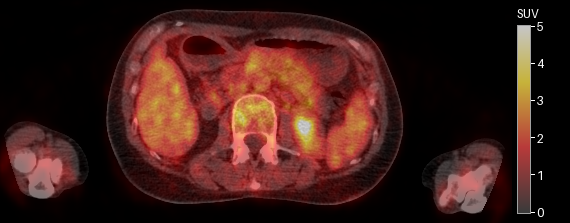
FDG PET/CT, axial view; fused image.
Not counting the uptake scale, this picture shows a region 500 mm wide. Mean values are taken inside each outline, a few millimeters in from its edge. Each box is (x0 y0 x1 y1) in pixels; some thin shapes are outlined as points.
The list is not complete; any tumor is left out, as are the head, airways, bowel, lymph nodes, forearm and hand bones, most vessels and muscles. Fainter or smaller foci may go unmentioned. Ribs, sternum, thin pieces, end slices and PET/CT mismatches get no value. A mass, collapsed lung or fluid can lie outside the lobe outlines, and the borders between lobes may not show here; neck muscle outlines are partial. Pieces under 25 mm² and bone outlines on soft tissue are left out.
Abdominal level.
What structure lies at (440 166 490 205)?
Left humerus, SUVmean 1.0.
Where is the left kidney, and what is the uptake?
At (297 117 323 149); SUVmean 3.2.
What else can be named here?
Vertebrae (parts of two levels): (231 95 299 163) and (262 152 267 159) and (241 153 247 160) and (252 181 258 188); SUVmean 2.7
Right humerus: (51 159 62 182)
Right psoas: (218 114 228 143)
Left deep back muscles: (263 156 310 189); SUVmean 1.1
Stomach: (257 37 347 84) and (183 34 234 67); SUVmean 1.0
Aorta: (252 73 270 90); SUVmean 2.2
Pancreas: (301 84 328 113); SUVmean 1.8
Right deep back muscles: (194 159 250 189); SUVmean 1.1
Spleen: (324 96 373 167); SUVmean 2.2
Liver: (137 44 199 156) and (218 39 230 47); SUVmean 2.4
Left psoas: (280 110 293 141); SUVmean 1.1
Right rib: (132 119 136 127)
Increased uptake in or close to the left kidney lies at (297 119 310 135); peak above SUV 5, the top of the scale.